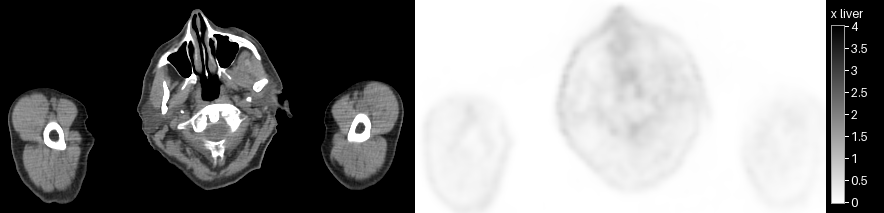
PET/CT with FDG, axial view; left: CT; right: PET, darker meaning more uptake.
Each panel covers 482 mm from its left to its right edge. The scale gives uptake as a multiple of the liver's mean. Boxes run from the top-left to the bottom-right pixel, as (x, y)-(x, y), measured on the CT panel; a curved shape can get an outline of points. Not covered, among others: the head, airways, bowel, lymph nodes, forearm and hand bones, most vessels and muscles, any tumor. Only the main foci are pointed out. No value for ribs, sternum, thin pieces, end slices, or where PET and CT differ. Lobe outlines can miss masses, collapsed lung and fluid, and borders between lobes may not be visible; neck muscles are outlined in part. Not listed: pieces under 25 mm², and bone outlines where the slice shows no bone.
Level of the upper cervical spine.
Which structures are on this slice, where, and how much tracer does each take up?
| Structure | Location | Uptake |
|---|---|---|
| left humerus | (348, 114)-(369, 142) | mean uptake 0.2 times the liver's |
| right humerus | (44, 122)-(64, 149) | mean uptake 0.1 times the liver's |
| cervical vertebrae (parts of two levels) | (178, 104)-(240, 131) and (209, 110)-(218, 122) and (207, 140)-(223, 157) | mean uptake 0.5 times the liver's |